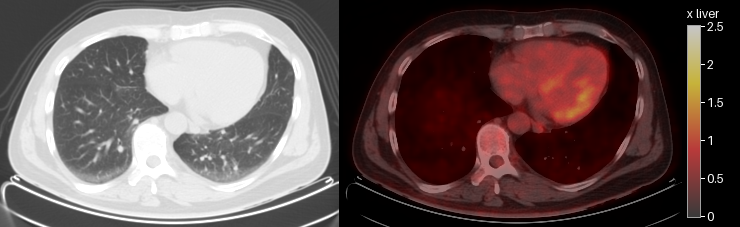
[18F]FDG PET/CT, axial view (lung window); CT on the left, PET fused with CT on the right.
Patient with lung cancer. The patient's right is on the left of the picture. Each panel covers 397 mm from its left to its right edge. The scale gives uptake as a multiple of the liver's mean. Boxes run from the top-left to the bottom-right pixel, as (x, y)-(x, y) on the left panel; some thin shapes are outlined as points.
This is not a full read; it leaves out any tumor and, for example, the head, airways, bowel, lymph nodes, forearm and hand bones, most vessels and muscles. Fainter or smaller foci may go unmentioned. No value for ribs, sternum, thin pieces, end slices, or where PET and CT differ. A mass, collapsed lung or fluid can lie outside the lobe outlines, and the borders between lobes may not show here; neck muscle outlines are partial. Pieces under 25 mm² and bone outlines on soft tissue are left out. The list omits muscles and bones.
Chest.
Left lower lobe (173, 111)-(289, 183): mean uptake 0.3 times the liver's. Right lower lobe, (52, 82)-(168, 184), mean uptake 0.3 times the liver's. Right middle lobe, (59, 35)-(147, 92), mean uptake 0.2 times the liver's. The left upper lobe is at (246, 45)-(295, 117), mean uptake 0.2 times the liver's. Myocardium, outline (239, 47) (252, 48) (261, 55) (265, 65) (263, 83) (254, 103) (245, 113) (231, 121) (216, 122) (209, 116) (231, 112) (252, 92) (259, 75) (257, 58) (248, 52) (239, 53) (227, 61) (198, 93) (195, 83) (216, 60), mean uptake 0.8 times the liver's. Left atrium: (190, 97)-(207, 114). Right atrium (145, 56)-(193, 103): mean uptake 0.6 times the liver's. The left ventricle is at (198, 53)-(258, 114), mean uptake 0.8 times the liver's. Right ventricle (171, 40)-(236, 82): mean uptake 0.6 times the liver's. The aorta is at (164, 112)-(186, 134), mean uptake 0.6 times the liver's.